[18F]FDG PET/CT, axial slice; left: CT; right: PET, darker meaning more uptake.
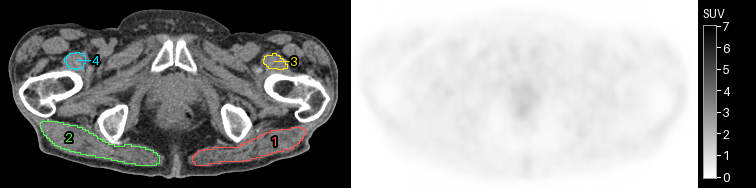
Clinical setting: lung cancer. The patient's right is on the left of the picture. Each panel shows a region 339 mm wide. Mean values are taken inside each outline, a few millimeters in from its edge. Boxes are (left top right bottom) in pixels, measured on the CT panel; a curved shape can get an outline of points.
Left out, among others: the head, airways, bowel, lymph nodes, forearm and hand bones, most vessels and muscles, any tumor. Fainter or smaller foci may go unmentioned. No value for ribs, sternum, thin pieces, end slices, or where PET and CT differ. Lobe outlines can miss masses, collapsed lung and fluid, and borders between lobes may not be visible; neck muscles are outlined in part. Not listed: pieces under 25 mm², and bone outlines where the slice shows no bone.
Pelvis.
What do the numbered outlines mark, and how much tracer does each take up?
1: left gluteus maximus, mean SUV 0.5
2: right gluteus maximus, mean SUV 0.5
3: left iliopsoas muscle, mean SUV 0.6
4: right iliopsoas muscle, mean SUV 0.5
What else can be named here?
Left femoral artery: (247 44 257 54)
Left ischium: (221 104 251 141); mean SUV 0.6
Left body of the pubic bone: (175 39 196 72); mean SUV 0.8
Right ischium: (98 105 126 143); mean SUV 0.6
Right body of the pubic bone: (152 39 173 72); mean SUV 0.8
Left femur: (265 74 329 122); mean SUV 0.3
Right femur: (19 70 82 117); mean SUV 0.3